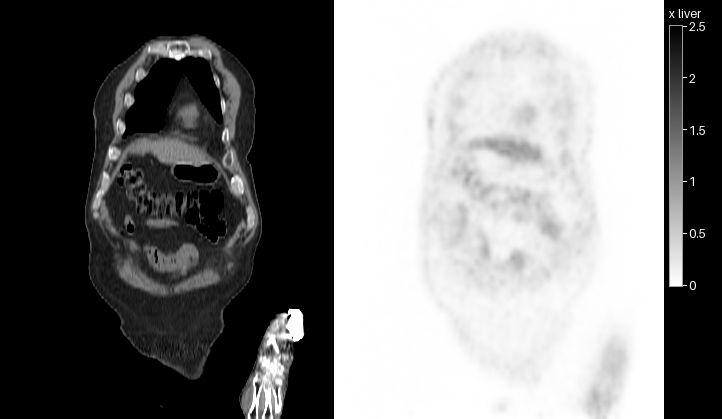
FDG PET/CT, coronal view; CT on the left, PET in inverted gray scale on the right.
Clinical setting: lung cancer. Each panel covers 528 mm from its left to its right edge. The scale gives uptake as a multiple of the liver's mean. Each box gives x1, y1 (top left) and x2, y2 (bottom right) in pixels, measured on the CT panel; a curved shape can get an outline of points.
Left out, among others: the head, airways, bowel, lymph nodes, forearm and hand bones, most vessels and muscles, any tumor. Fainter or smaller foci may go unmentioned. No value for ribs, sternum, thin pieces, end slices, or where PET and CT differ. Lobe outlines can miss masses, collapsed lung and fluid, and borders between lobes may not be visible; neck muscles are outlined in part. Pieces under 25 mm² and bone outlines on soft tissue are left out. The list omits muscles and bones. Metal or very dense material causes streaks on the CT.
The plane lies in the front part of the trunk.
The liver is at x1=131 y1=138 x2=209 y2=165, mean uptake on this slice 0.7 times the whole liver's mean. Right middle lobe x1=127 y1=94 x2=171 y2=133: mean uptake 0.1 times the liver's. Left upper lobe, x1=181 y1=59 x2=220 y2=121, mean uptake 0.2 times the liver's. The right upper lobe is at x1=135 y1=59 x2=181 y2=96, mean uptake 0.1 times the liver's. The stomach is at x1=171 y1=163 x2=220 y2=183, mean uptake 0.2 times the liver's. Right ventricle: x1=179 y1=106 x2=199 y2=127.